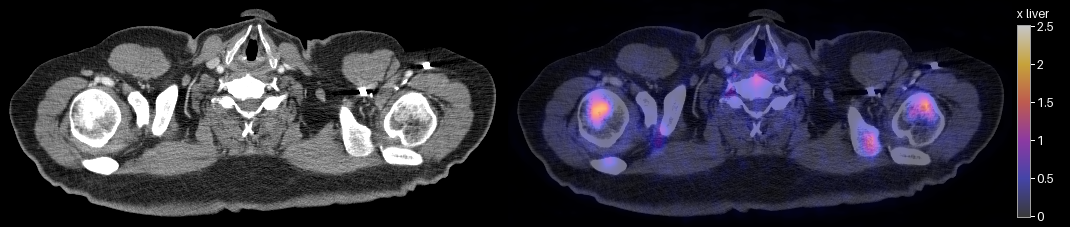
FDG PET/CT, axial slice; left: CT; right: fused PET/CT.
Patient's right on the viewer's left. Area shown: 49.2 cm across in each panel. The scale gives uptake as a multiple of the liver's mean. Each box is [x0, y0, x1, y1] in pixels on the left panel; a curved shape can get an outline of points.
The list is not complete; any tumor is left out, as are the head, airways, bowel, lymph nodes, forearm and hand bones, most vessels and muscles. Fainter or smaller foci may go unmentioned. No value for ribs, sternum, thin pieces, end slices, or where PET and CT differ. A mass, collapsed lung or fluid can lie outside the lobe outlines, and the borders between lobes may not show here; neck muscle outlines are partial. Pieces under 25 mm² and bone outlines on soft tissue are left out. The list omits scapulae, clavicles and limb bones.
Level of the lower cervical spine.
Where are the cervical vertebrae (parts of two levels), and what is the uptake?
At [218, 74, 279, 96] and [212, 96, 239, 110] and [260, 96, 283, 108] and [264, 106, 275, 108] and [243, 120, 252, 136]; mean uptake 0.7 times the liver's.
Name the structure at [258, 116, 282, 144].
Left deep back muscles (part), mean uptake 0.2 times the liver's.
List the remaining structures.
Right deep back muscles (part): [212, 117, 239, 144]; mean uptake 0.2 times the liver's
There is a focus of increased uptake in the right arm or shoulder (peak uptake 1.8 times the liver's mean), at [84, 103, 99, 117]. There is a focus of increased uptake in the left arm or shoulder (peak uptake 1.6 times the liver's mean), at [414, 102, 420, 109].